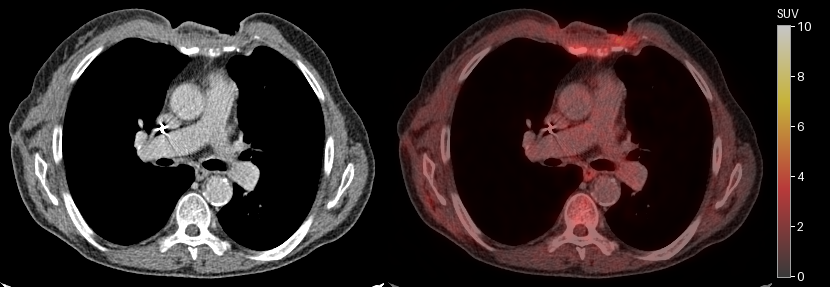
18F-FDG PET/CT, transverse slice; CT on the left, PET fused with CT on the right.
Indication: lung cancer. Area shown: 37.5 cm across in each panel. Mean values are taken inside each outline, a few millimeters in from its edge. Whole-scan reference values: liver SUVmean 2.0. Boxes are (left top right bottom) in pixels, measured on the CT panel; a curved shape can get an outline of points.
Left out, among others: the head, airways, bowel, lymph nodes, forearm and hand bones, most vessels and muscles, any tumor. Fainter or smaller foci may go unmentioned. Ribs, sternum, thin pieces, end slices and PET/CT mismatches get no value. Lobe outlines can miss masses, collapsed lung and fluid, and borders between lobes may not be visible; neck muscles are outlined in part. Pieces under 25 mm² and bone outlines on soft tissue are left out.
The slice passes through the chest.
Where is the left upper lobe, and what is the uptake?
At (228 47 324 187); SUVmean 0.3, well below the liver.
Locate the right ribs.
At (71 50 100 81) and (54 128 60 162) and outline 64,196 70,197 83,223 93,233 91,236 94,241 105,250 92,244 80,232 69,213.
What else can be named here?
Left ribs: (298 62 324 99) and (325 139 333 175) and outline 308,220 310,223 302,238 281,258 251,258 284,244
Left lower lobe: (218 180 314 249); SUVmean 0.3, well below the liver
Right upper lobe: (63 39 188 209); SUVmean 0.3, well below the liver
Vertebrae (parts of two levels): (160 193 225 255) and (189 247 196 258); SUVmean 2.4
Right deep back muscles: (143 245 188 264); SUVmean 1.2
Sternum: (195 44 211 51)
Right middle lobe: (115 90 137 109)
Right lower lobe: (80 165 193 244); SUVmean 0.3, well below the liver
Pulmonary artery: outline 212,74 219,74 233,91 222,130 230,152 259,171 254,186 243,186 231,176 211,142 180,155 149,156 146,153 146,145 152,140 193,125 201,118 211,89 209,77; SUVmean 1.6, below the liver
Left deep back muscles: (198 247 236 267); SUVmean 1.2
Aorta: (171 83 204 119) and (203 176 233 206); SUVmean 1.4, below the liver
Right scapula: outline 37,155 46,164 45,183 56,199 56,204 49,197 35,172 35,158
Left scapula: outline 350,164 353,167 352,179 336,202 328,207 329,202 335,198 343,174
Increased uptake in the chest, left of the midline covers (181 36 247 53) (peak SUV 4.1 in this picture).